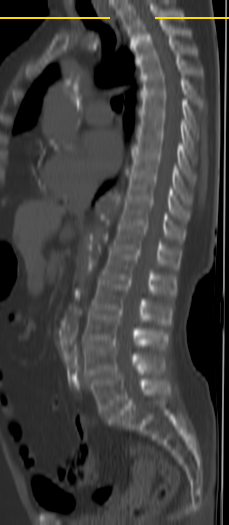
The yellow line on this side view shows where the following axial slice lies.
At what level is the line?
The line crosses the T1 vertebral body.
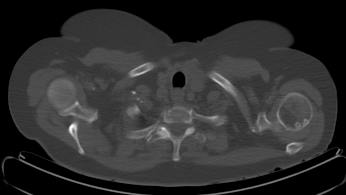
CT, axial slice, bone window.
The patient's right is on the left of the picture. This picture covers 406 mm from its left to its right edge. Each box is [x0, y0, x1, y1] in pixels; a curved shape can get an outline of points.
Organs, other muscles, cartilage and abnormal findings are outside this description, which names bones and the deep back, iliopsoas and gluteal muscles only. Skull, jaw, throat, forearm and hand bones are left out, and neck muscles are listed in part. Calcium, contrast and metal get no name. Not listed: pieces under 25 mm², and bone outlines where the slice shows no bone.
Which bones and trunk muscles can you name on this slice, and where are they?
[{"structure": "T1", "location": "[164, 107, 191, 123] and outline 193,130 179,143 177,152 179,158 174,160 174,144 167,136 169,134 179,137 185,132"}, {"structure": "part of T2", "location": "[147, 127, 168, 142] and [195, 133, 205, 142] and [186, 128, 193, 131]"}, {"structure": "left rib 1", "location": "[191, 110, 223, 125]"}, {"structure": "right rib 1", "location": "[127, 106, 139, 117]"}, {"structure": "right rib 2", "location": "outline 160,116 162,120 148,135 137,138 129,137 130,133 133,131 149,128"}, {"structure": "left clavicle", "location": "outline 213,73 222,76 233,86 238,95 238,100 212,77 and [251, 125, 258, 132]"}, {"structure": "right clavicle", "location": "[128, 63, 152, 78]"}, {"structure": "left humerus", "location": "[276, 93, 312, 132]"}, {"structure": "right humerus", "location": "[47, 78, 76, 109]"}, {"structure": "left scapula", "location": "[255, 113, 282, 132] and [286, 141, 302, 152]"}, {"structure": "right scapula", "location": "outline 75,101 96,111 93,120 81,120 77,128 82,153 68,131 72,118 58,112"}, {"structure": "left paraspinal muscles", "location": "[182, 137, 201, 156]"}, {"structure": "right paraspinal muscles", "location": "[147, 140, 170, 157]"}]